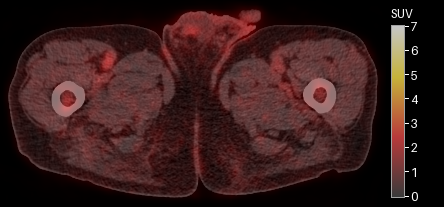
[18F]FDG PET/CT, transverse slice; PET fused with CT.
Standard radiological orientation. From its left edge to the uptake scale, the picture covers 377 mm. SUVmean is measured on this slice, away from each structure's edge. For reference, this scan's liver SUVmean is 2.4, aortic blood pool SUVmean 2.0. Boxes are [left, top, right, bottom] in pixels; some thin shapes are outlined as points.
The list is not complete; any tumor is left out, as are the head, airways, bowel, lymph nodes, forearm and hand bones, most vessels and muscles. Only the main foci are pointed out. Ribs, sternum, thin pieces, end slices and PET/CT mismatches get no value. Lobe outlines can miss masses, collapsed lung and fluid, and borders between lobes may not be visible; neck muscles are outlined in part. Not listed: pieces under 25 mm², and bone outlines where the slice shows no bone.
Upper thighs.
Outlined structures:
- Left gluteus maximus: [284, 133, 334, 166]; SUVmean 0.7
- Right gluteus maximus: [61, 133, 145, 179]; SUVmean 0.8
- Left femur: [303, 78, 335, 113]; SUVmean 1.2
- Right femur: [51, 81, 84, 116]; SUVmean 1.2